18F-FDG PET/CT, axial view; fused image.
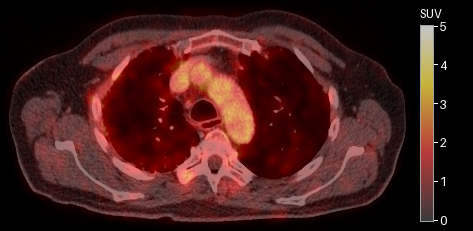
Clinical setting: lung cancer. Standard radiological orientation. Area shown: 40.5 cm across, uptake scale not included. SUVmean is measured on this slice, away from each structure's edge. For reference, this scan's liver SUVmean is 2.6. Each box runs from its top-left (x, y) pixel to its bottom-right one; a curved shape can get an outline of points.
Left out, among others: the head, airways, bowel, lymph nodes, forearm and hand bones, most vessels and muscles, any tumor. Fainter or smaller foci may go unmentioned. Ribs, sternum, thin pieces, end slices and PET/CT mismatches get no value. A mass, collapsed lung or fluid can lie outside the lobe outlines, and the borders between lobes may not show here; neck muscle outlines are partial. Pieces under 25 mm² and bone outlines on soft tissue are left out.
The slice passes through the chest.
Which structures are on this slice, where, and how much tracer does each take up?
| Structure | Location | Uptake |
|---|---|---|
| left lower lobe | (244, 162) to (289, 177) | - |
| left upper lobe | (239, 51) to (329, 173) | SUVmean 0.8, well below the liver |
| right upper lobe | (104, 49) to (198, 169) | SUVmean 1.0, well below the liver |
| aorta | (208, 75) to (253, 142) | SUVmean 2.4, similar to the liver |
| left deep back muscles | (219, 178) to (246, 199) | SUVmean 1.4 |
| right deep back muscles | (173, 177) to (207, 196) | SUVmean 1.0 |
| left scapula | outline (352, 146) (361, 147) (363, 150) (360, 154) (351, 156) (341, 172) (332, 181) (309, 195) (303, 204) (277, 200) (303, 195) (328, 182) (339, 171) (348, 149) | - |
| right scapula | outline (67, 140) (73, 143) (79, 163) (93, 178) (114, 190) (140, 192) (142, 196) (114, 199) (109, 191) (79, 167) (69, 150) (56, 146) (57, 141) | - |
| sternum | (188, 31) to (243, 51) | - |
| vertebrae (parts of two levels) | (199, 129) to (232, 154) and outline (205, 154) (209, 154) (206, 158) (209, 173) (196, 174) (186, 182) (179, 181) (179, 177) (187, 169) (201, 164) (202, 155) and outline (222, 155) (227, 158) (227, 164) (230, 168) (240, 172) (246, 178) (246, 184) (239, 184) (226, 173) (219, 174) (219, 169) (224, 162) and (208, 175) to (218, 190) | SUVmean 1.8 |
| right ribs | (113, 58) to (127, 79) and (93, 98) to (100, 119) and (96, 131) to (106, 151) and (175, 148) to (200, 175) and (114, 160) to (153, 179) | - |
| left ribs | (251, 41) to (260, 51) and (295, 51) to (312, 71) and (328, 88) to (337, 107) and (328, 118) to (338, 140) and (230, 152) to (254, 179) and (296, 158) to (321, 181) | - |